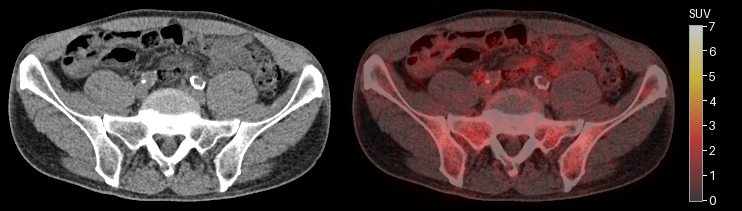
PET/CT with FDG, axial slice; CT on the left, PET fused with CT on the right.
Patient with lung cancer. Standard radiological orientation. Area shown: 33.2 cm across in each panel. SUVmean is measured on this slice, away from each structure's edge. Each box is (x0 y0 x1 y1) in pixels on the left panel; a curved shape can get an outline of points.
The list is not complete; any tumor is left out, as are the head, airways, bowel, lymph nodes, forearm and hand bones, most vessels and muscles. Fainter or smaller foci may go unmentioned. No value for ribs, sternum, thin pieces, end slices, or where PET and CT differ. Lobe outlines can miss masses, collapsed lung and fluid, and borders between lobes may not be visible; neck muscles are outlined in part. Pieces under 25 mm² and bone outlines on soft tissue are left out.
Pelvic level.
Structures:
Left iliac artery: (190 76 206 88)
Right iliac artery: (139 73 155 82)
Left iliac vein: (181 85 206 104)
Right iliac vein: (135 83 147 98)
Left deep back muscles: (173 160 212 192); SUVmean 0.5
Right deep back muscles: (124 159 161 192); SUVmean 0.5
Left gluteus maximus: (245 165 272 178)
Right gluteus maximus: (59 157 94 176); SUVmean 0.4
Left gluteus medius: (247 100 318 164); SUVmean 0.5
Right gluteus medius: outline 24,91 40,97 83,134 92,145 92,158 70,155 39,130 25,110 21,98; SUVmean 0.5
Left iliopsoas: (207 71 297 119); SUVmean 0.8
Right iliopsoas: (48 71 132 113); SUVmean 0.7
Left ilium: outline 307,63 320,73 321,95 299,105 258,133 241,157 240,173 221,192 216,175 216,156 235,138 242,122 261,122 284,108 292,98; SUVmean 1.4
Right ilium: outline 28,54 37,56 47,81 68,108 84,116 100,117 104,133 121,153 117,187 107,184 96,170 95,148 81,126 43,96 21,87 19,65; SUVmean 1.3
Sacrum: (104 108 238 176); SUVmean 1.5